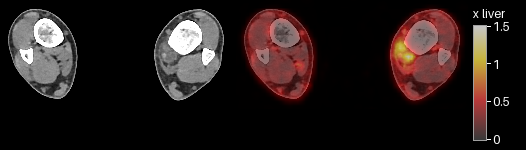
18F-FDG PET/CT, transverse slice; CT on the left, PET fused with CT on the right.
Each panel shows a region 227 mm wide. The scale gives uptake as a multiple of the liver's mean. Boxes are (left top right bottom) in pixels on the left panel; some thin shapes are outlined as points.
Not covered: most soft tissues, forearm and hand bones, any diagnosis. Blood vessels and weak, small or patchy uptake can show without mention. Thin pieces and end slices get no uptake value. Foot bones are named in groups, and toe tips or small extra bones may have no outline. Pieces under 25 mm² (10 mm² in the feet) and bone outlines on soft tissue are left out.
The slice passes through the lower legs.
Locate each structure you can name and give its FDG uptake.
Outlined structures:
- Left fibula: (202 48 215 64)
- Right fibula: (20 48 32 64)
- Left tibia: (169 20 203 54); mean uptake 0.1 times the liver's
- Right tibia: (33 19 63 47); mean uptake 0.1 times the liver's
There is a focus of increased uptake in the left lower leg, next to the left tibia (peak uptake 1.4 times the liver's mean), at (159 40 178 62). A blood vessel, other physiologic uptake, inflammation or a lesion can look like this.